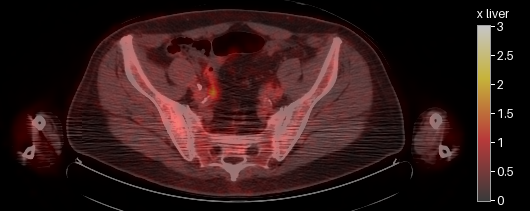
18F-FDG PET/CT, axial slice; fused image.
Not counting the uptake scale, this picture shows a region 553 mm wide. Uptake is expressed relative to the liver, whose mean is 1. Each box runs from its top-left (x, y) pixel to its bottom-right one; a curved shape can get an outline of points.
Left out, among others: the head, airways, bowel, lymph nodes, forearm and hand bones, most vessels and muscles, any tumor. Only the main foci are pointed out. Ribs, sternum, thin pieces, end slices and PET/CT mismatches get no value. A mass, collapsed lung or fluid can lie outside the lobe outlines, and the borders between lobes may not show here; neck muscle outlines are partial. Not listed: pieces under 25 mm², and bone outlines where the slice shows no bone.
Pelvic level.
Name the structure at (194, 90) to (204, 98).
Right iliac vein.
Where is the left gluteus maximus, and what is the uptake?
Outline (353, 120) (360, 123) (360, 129) (350, 141) (292, 170) (278, 171) (313, 136); mean uptake 0.3 times the liver's.
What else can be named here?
Left ilium: outline (336, 37) (341, 42) (335, 80) (311, 108) (303, 129) (289, 151) (278, 160) (275, 157) (275, 140) (285, 119) (284, 110) (313, 86); mean uptake 0.6 times the liver's
Left gluteus medius: outline (354, 56) (361, 59) (368, 77) (369, 97) (366, 105) (349, 116) (310, 130) (311, 123) (321, 110) (349, 86); mean uptake 0.3 times the liver's
Right iliac artery: (192, 84) to (200, 90)
Right deep back muscles: (204, 166) to (227, 177)
Right gluteus maximus: outline (110, 118) (125, 120) (158, 139) (184, 159) (195, 174) (189, 175) (175, 170) (124, 142) (110, 130) (107, 124); mean uptake 0.4 times the liver's
Left iliopsoas: (277, 43) to (330, 99); mean uptake 0.3 times the liver's
Sacrum: (184, 109) to (284, 180); mean uptake 0.7 times the liver's
Right iliopsoas: (139, 56) to (195, 98); mean uptake 0.5 times the liver's
Left gluteus minimus: outline (342, 47) (346, 47) (352, 55) (347, 83) (333, 100) (317, 106) (337, 78) (338, 55); mean uptake 0.3 times the liver's
Left iliac vein: (267, 89) to (277, 99)
Left deep back muscles: (244, 168) to (262, 177)
Right gluteus medius: outline (102, 67) (110, 69) (124, 93) (162, 124) (163, 134) (150, 130) (129, 116) (112, 112) (103, 105) (98, 90) (98, 74); mean uptake 0.4 times the liver's
Left iliac artery: (276, 88) to (282, 96)
Right gluteus minimus: outline (116, 52) (127, 78) (151, 103) (153, 111) (133, 98) (120, 85) (114, 62)
Right ilium: outline (129, 35) (135, 57) (150, 84) (183, 107) (182, 117) (188, 128) (192, 147) (192, 157) (189, 160) (182, 156) (173, 143) (155, 104) (131, 83) (126, 74) (119, 41); mean uptake 0.8 times the liver's